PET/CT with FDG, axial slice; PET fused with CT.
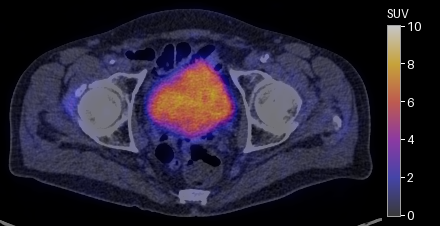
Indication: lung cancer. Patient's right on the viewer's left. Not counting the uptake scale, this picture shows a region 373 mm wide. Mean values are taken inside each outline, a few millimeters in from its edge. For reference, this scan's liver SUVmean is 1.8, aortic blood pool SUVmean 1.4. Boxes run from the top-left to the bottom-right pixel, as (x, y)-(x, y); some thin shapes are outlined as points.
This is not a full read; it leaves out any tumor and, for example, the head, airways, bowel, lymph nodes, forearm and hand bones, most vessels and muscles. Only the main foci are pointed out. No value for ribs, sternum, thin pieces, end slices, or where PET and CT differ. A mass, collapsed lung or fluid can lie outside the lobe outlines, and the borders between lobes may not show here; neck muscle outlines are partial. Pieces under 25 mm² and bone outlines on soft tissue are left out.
The slice passes through the pelvis.
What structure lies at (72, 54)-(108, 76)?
Right iliopsoas, SUVmean 0.6.
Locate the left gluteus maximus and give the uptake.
Outline (344, 139) (352, 142) (351, 157) (346, 163) (304, 167) (243, 197) (224, 198) (224, 191) (236, 179) (270, 159); SUVmean 0.5.
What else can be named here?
Sacrum: (178, 190)-(208, 203)
Left femur: (254, 82)-(302, 126) and (334, 116)-(340, 128); SUVmean 0.3
Left external iliac or femoral vein: (244, 53)-(259, 67)
Right gluteus medius: (24, 87)-(52, 146); SUVmean 0.7
Right external iliac or femoral artery: (104, 54)-(115, 63)
Left gluteus minimus: outline (321, 82) (328, 88) (325, 113) (316, 129) (304, 132) (317, 109)
Right external iliac or femoral vein: (116, 57)-(129, 70)
Right gluteus maximus: outline (30, 145) (44, 150) (94, 154) (139, 174) (159, 188) (165, 194) (165, 200) (152, 200) (134, 190) (80, 173) (39, 169) (27, 163) (26, 148); SUVmean 0.5
Left external iliac or femoral artery: (260, 53)-(269, 63)
Left iliopsoas: (266, 53)-(302, 76); SUVmean 0.7
Right femur: (76, 88)-(121, 127); SUVmean 0.2
Right hip bone around the acetabulum: (84, 70)-(146, 152); SUVmean 0.4
Right gluteus minimus: outline (55, 90) (58, 115) (77, 128) (82, 138) (66, 135) (47, 126) (44, 117)
Left hip bone around the acetabulum: (229, 68)-(296, 152); SUVmean 0.4
Urinary bladder: (148, 63)-(228, 128); peak SUV 8.0 in this picture